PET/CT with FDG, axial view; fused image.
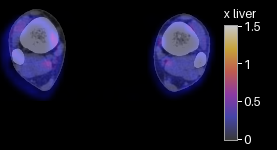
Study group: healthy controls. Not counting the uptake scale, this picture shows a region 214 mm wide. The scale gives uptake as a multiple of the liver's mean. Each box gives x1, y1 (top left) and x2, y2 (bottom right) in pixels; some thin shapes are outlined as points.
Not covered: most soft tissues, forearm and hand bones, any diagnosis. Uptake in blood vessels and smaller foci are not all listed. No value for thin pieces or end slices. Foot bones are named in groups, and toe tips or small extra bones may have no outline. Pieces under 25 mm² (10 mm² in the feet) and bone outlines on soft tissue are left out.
Lower legs.
On this slice:
Left fibula: x1=194 y1=52 x2=205 y2=67
Right fibula: x1=12 y1=49 x2=24 y2=64
Left tibia: x1=161 y1=21 x2=198 y2=55; mean uptake 0.1 times the liver's
Right tibia: x1=20 y1=17 x2=58 y2=53; mean uptake 0.2 times the liver's